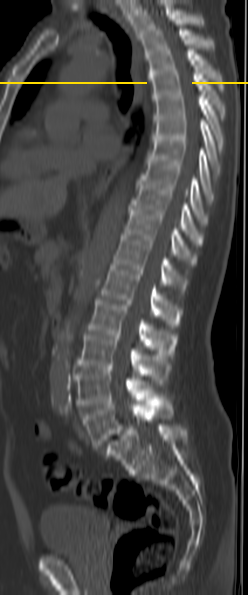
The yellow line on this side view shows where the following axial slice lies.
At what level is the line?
Level: T5.
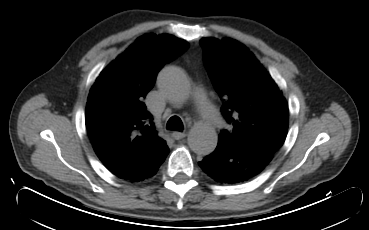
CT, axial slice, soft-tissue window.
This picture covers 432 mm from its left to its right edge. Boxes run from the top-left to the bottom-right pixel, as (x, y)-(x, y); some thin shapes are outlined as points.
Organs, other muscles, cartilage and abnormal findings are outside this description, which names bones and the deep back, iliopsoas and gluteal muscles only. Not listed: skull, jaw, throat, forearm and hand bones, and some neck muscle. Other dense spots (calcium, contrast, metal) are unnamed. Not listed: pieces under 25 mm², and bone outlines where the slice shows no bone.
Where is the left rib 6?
Outline (264, 173) (268, 176) (260, 184) (244, 192) (215, 193) (210, 186) (239, 186).
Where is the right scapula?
Outline (44, 130) (49, 130) (52, 133) (64, 161) (82, 172) (102, 191) (94, 190) (90, 182) (80, 172) (72, 169) (60, 159) (54, 144) (42, 137) (41, 133).
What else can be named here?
Left scapula: outline (321, 133) (325, 133) (328, 138) (314, 146) (298, 167) (280, 177) (269, 191) (265, 191) (280, 175) (294, 168) (303, 159) (307, 150)
Left rib 3: (270, 68)-(285, 87)
Left rib 5: (284, 128)-(297, 152)
Right rib 4: (76, 111)-(84, 137)
Left rib 4: (289, 96)-(298, 114)
Right rib 3: (87, 64)-(102, 85)
T5: (168, 147)-(192, 176) and (165, 180)-(196, 195)
Sternum: (173, 24)-(203, 39)
Left paraspinal muscles: (186, 188)-(214, 204)
Right rib 5: outline (94, 161) (113, 176) (112, 180) (117, 185) (105, 180) (95, 170) (91, 163)
Right paraspinal muscles: (147, 189)-(176, 205)
Part of T4: (178, 200)-(181, 208)